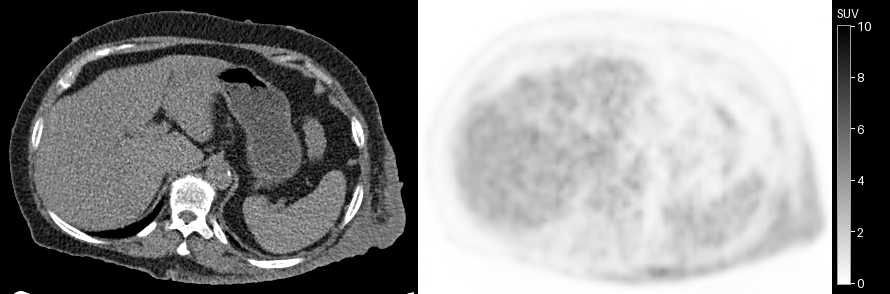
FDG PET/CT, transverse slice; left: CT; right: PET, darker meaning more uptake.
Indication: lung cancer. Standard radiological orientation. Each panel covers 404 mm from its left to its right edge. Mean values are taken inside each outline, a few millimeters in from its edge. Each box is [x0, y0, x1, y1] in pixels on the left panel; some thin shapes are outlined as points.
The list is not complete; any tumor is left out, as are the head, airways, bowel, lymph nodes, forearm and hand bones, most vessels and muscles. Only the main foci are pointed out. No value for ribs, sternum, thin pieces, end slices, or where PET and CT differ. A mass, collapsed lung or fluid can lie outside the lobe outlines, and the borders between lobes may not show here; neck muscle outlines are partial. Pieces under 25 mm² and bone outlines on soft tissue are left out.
Lower chest and upper abdomen.
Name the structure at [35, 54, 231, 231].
Liver, SUVmean about 2.5.
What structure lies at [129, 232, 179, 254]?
Right deep back muscles, SUVmean about 1.1.
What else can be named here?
Inferior vena cava: [154, 159, 179, 170]
Spleen: [243, 170, 347, 252]; SUVmean about 2.1, below the liver
Left deep back muscles: [191, 236, 239, 269]; SUVmean about 1.2
Portal and splenic vein: [149, 122, 170, 134]
Vertebrae (parts of two levels): [166, 178, 213, 238] and [178, 244, 188, 254]; SUVmean about 2.1
Right ribs: [32, 119, 42, 144] and [49, 211, 97, 241] and [137, 223, 156, 235]
Right lower lobe: outline 160,204 156,215 134,234 125,237 106,237 98,234 116,232 137,224 151,215
Aorta: [206, 159, 231, 189]; SUVmean about 2.1, below the liver
Left ribs: [352, 118, 362, 144] and [344, 185, 362, 223] and [211, 220, 226, 243] and [249, 258, 302, 266]
Stomach: [212, 65, 300, 184]; SUVmean about 0.8, well below the liver